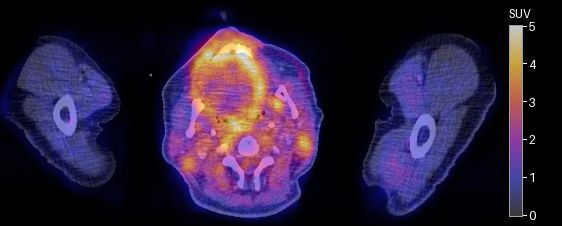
FDG PET/CT, transverse slice; fused image.
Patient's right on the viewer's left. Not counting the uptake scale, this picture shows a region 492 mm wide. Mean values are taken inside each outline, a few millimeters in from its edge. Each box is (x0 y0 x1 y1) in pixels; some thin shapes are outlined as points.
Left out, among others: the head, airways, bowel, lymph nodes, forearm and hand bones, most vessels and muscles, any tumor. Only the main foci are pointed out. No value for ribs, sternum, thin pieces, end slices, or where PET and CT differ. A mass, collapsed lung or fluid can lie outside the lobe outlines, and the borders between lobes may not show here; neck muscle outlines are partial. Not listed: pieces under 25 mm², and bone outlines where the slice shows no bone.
Level of the upper cervical spine.
On this slice:
Left humerus: (410 113 435 159); SUVmean about 0.9
Right humerus: (54 94 75 135); SUVmean about 0.9
Cervical vertebra: (238 136 257 155) and (217 145 227 152) and (224 157 243 187) and (254 157 273 189); SUVmean about 1.5
An area of increased uptake lies at the level of the upper neck, over 4 cm in front of the spine, covering (197 41 264 98); peak over SUV 5, where the scale ends. Focal uptake at the level of the upper neck, right of the midline, in front of the spine, at (226 118 248 133): peak SUV 4.8 in this picture. Focal uptake at the level of the upper neck, far left of the midline, at (300 138 307 146): peak SUV 4.3 in this picture. There is a focus of increased uptake at the level of the upper neck, near the midline, in front of the spine (peak SUV 4.2 in this picture), at (249 103 256 117).